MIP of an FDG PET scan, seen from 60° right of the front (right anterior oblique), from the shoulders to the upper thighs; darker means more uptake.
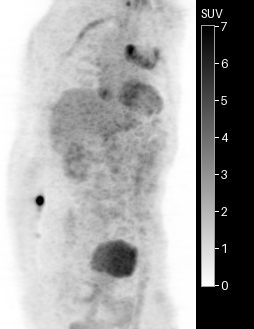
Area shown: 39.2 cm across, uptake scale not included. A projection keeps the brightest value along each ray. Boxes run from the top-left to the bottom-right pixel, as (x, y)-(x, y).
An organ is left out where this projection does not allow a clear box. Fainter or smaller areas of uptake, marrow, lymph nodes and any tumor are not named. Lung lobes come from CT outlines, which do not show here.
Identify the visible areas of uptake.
| Structure | Location | Uptake |
|---|---|---|
| heart | (97, 63)-(164, 119) | peak SUV 5.3 in this picture |
| liver | (47, 87)-(140, 161) | projected value about SUV 2.9 |
| left kidney | (95, 122)-(127, 177) | peak SUV 4.4 in this picture |
| right kidney | (58, 134)-(93, 187) | peak SUV 4.0 in this picture |
| urinary bladder | (89, 240)-(138, 279) | peak SUV 6.2 in this picture |
Focal uptake in or next to an elbow, forearm or hand, at (34, 195)-(44, 206): peak above SUV 7, the top of the scale. Increased uptake in the chest, left of the midline covers (124, 43)-(156, 70) (peak above SUV 7, the top of the scale). A focus of increased uptake lies in the chest, left of the midline, at (97, 86)-(113, 99); peak SUV 5.4 in this picture. Focal uptake over the right thyroid lobe, at (124, 1)-(130, 6): peak SUV 5.2 in this picture. Focal uptake in the lower neck or upper chest, left of the midline, at (140, 0)-(147, 6): peak SUV 3.7 in this picture. A focus of increased uptake lies in the chest, right of the midline, at (88, 21)-(100, 27); peak SUV 3.7 in this picture.